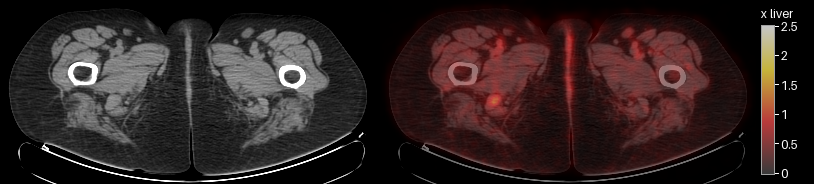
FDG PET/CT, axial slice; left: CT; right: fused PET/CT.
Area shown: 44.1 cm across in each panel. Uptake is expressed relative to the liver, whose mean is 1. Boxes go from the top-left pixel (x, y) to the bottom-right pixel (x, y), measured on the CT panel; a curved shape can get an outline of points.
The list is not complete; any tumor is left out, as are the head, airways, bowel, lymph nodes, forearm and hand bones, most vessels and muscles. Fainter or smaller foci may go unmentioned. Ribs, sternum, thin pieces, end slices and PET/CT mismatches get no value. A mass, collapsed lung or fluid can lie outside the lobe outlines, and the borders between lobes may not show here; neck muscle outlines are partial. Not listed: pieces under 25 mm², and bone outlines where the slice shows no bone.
Upper thighs.
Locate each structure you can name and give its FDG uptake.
Left gluteus maximus (253, 99) to (306, 142): about 0.3 x liver. Right gluteus maximus (67, 95) to (124, 140): about 0.3 x liver. The left femur is at (279, 65) to (305, 88), about 0.3 x liver. The right femur is at (68, 62) to (97, 85), about 0.4 x liver.